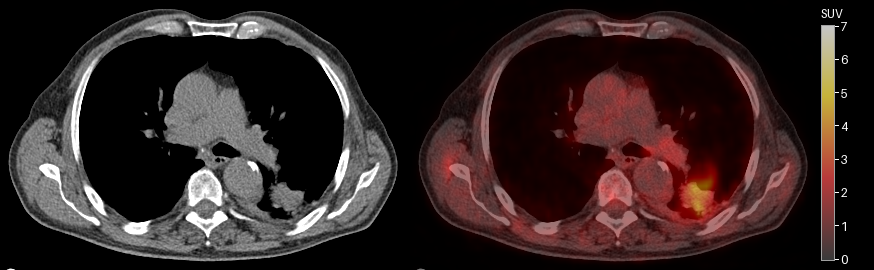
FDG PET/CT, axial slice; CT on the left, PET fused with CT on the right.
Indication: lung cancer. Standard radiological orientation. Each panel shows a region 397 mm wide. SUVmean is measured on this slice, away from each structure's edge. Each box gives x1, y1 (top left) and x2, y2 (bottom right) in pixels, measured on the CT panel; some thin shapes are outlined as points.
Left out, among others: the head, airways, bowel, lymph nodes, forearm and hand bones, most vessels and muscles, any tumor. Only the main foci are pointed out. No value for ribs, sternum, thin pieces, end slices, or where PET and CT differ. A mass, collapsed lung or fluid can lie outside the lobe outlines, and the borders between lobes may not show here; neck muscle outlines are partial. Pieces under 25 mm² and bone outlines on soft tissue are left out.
The slice passes through the chest.
Lower lobe of the left lung at x1=306 y1=188 x2=323 y2=198 and x1=261 y1=167 x2=273 y2=187 and x1=259 y1=202 x2=267 y2=209. Lower lobe of the right lung, x1=100 y1=158 x2=203 y2=220, mean SUV 0.6. Upper lobe of the left lung, x1=210 y1=37 x2=341 y2=188, mean SUV 0.5. Upper lobe of the right lung, x1=79 y1=35 x2=213 y2=193, mean SUV 0.4. The aorta is at x1=174 y1=74 x2=215 y2=113 and x1=224 y1=157 x2=261 y2=197, mean SUV 1.3. Pulmonary artery, outline 225,89 235,89 240,94 244,128 269,149 267,156 244,153 223,136 211,137 201,143 174,142 168,137 170,132 189,128 206,117, mean SUV 1.3. The left paraspinal muscles are at x1=213 y1=223 x2=250 y2=245, mean SUV 1.0. Right paraspinal muscles, x1=164 y1=225 x2=203 y2=245, mean SUV 1.1. Left scapula: outline 377,165 377,170 370,183 360,188 339,214 328,217 353,196 361,175. The right scapula is at outline 46,163 57,167 64,197 78,211 96,219 97,224 80,214 64,200 58,182 40,169 40,166. Sternum: x1=188 y1=21 x2=236 y2=36. Vertebra, x1=188 y1=171 x2=221 y2=205 and x1=187 y1=214 x2=226 y2=236, mean SUV 1.6. Right ribs at outline 90,66 92,68 87,74 89,76 79,104 76,160 71,136 74,100 82,78 and x1=85 y1=188 x2=106 y2=214 and x1=125 y1=221 x2=149 y2=233. Left ribs: outline 319,58 340,81 347,100 347,117 338,92 325,73 and x1=334 y1=151 x2=347 y2=191 and outline 321,208 324,208 323,213 309,227 298,233 287,234 296,228 299,221 303,220 311,212 and x1=230 y1=209 x2=245 y2=218.
A focus of increased uptake lies in the chest, left of the midline, next to the upper lobe of the left lung, at x1=274 y1=175 x2=303 y2=218; SUV up to 4.4 here.